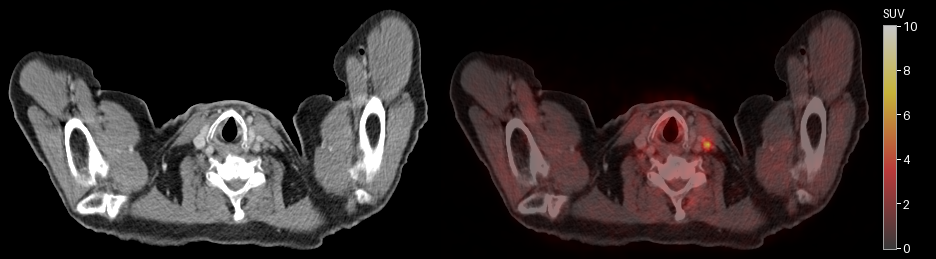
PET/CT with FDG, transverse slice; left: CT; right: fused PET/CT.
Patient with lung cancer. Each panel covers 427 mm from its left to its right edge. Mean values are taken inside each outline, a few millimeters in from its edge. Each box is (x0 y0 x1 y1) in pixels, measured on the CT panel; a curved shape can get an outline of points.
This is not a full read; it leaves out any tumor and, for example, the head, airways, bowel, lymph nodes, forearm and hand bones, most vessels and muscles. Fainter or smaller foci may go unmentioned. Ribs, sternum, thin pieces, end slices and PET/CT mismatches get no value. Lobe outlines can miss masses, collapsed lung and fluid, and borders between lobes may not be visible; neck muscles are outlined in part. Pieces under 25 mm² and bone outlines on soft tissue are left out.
The slice passes through the lower neck.
Outlined structures:
- Left thyroid lobe: (249 128 254 142)
- Right thyroid lobe: (201 125 208 135)
- Left deep back muscles (part): (245 193 266 216); SUVmean about 1.5
- Right deep back muscles (part): (196 190 226 216); SUVmean about 1.0
- Right clavicle: (106 195 126 216); SUVmean about 0.9
- Left humerus: (350 96 384 180); SUVmean about 0.5
- Right humerus: (65 118 108 186); SUVmean about 0.6
- Left scapula: (357 190 369 201)
- Right scapula: (78 188 107 213); SUVmean about 0.4
- Cervical vertebrae (parts of two levels): (210 156 261 178) and (207 171 241 195) and (247 173 263 183) and (242 179 264 192) and (228 194 243 220); SUVmean about 1.2
Focal uptake in the lower neck, left of the midline, in front of the spine, at (260 138 270 150): peak SUV 6.6 in this picture.